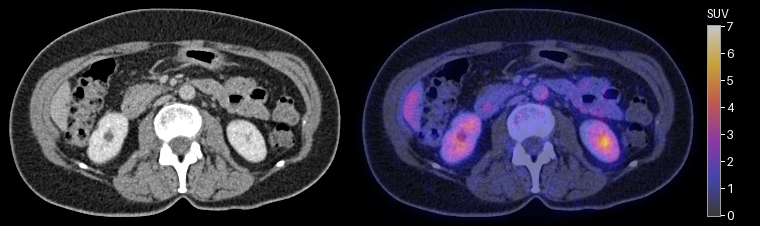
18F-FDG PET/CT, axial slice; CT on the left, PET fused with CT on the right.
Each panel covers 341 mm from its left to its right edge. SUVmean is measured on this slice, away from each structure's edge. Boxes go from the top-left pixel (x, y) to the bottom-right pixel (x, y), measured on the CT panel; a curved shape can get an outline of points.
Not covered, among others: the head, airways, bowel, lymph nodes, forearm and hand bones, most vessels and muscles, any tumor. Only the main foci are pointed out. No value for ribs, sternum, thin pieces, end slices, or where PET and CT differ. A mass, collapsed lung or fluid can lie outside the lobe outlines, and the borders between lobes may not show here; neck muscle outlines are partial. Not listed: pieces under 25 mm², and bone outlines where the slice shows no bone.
The slice passes through the abdomen.
Structures:
- Left kidney: (227, 119) to (265, 161); mean SUV 3.1
- Right kidney: (87, 113) to (126, 161); mean SUV 2.9
- Liver: (50, 82) to (69, 129); mean SUV 2.4
- Pancreas: (137, 84) to (162, 97); mean SUV 1.4
- Stomach with its contents: (177, 47) to (223, 69); mean SUV 0.5
- Aorta: (180, 84) to (194, 100)
- IVC: (157, 96) to (165, 103)
- Left paraspinal muscles: (189, 155) to (248, 197); mean SUV 0.6
- Right paraspinal muscles: (117, 162) to (176, 198); mean SUV 0.7
- Left psoas muscle: (203, 112) to (223, 145); mean SUV 0.5
- Right psoas muscle: (138, 115) to (152, 148); mean SUV 0.6
- Vertebrae (parts of two levels): (155, 104) to (200, 163) and (190, 142) to (202, 158) and outline (190, 152) (196, 156) (196, 160) (186, 167) (185, 191) (180, 191) (180, 176) (177, 169) (171, 163) (164, 163) (164, 159) (171, 153) (182, 164); mean SUV 1.6
- Left rib: (277, 161) to (283, 165)
On PET there is increased uptake at (247, 137) to (255, 146), in or next to the left kidney (SUV up to 5.6 here).